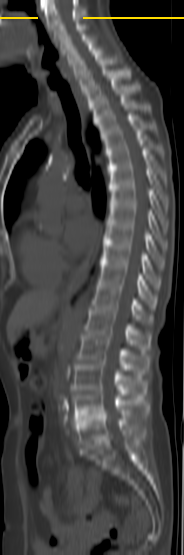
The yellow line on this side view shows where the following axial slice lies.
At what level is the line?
The line crosses the C2 vertebral body.
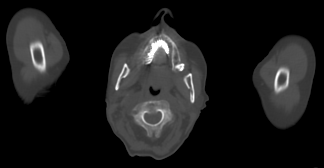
CT, axial slice, bone window.
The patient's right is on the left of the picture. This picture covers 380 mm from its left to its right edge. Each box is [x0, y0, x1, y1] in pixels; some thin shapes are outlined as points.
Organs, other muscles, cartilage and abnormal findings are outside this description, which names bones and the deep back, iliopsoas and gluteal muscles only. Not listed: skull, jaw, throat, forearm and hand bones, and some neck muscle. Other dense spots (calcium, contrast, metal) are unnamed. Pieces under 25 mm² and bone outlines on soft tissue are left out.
Anatomy:
C2 vertebra: [133, 100, 171, 137]
Left humerus: [274, 66, 289, 93]
Right humerus: [30, 40, 45, 72]